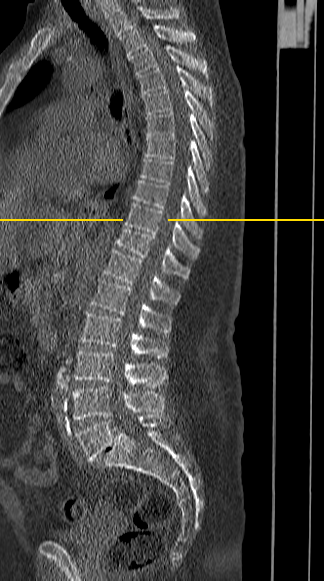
Sagittal CT along the spine; the yellow line, broken over the vertebra, marks the level of the next picture.
The line crosses the T10 vertebral body.
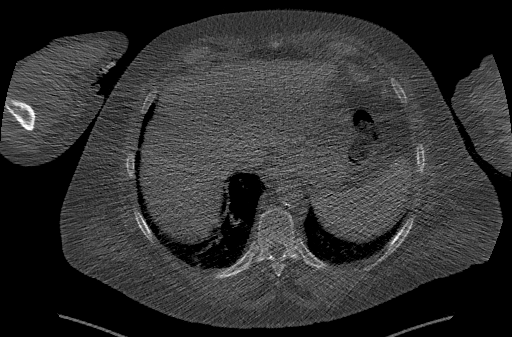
Axial CT, bone window.
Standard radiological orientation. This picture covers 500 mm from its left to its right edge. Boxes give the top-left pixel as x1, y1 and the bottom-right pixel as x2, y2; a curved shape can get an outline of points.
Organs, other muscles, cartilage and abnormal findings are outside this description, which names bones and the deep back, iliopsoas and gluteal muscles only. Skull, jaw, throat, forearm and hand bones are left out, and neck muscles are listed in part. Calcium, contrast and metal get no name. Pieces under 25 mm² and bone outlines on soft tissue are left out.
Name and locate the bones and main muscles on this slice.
[{"structure": "part of T9", "location": "x1=272 y1=263 x2=284 y2=275"}, {"structure": "T10 vertebra", "location": "x1=251 y1=208 x2=299 y2=267"}, {"structure": "left 7th rib", "location": "x1=392 y1=82 x2=405 y2=101"}, {"structure": "left 8th rib", "location": "x1=417 y1=144 x2=424 y2=170"}, {"structure": "left 9th rib", "location": "outline 412,216 411,227 398,246 378,261 386,254 399,231"}, {"structure": "left 10th rib", "location": "outline 297,239 326,266 318,268 305,262 295,246"}, {"structure": "right 7th rib", "location": "x1=144 y1=97 x2=151 y2=108"}, {"structure": "right 8th rib", "location": "x1=127 y1=154 x2=133 y2=176"}, {"structure": "right 9th rib", "location": "x1=134 y1=211 x2=151 y2=239"}, {"structure": "right 10th rib", "location": "outline 254,242 257,251 248,267 228,276 214,277 216,273 238,262"}, {"structure": "right humerus", "location": "x1=6 y1=97 x2=35 y2=131"}, {"structure": "left deep back muscles", "location": "x1=283 y1=266 x2=338 y2=296"}, {"structure": "right deep back muscles", "location": "x1=217 y1=266 x2=271 y2=297"}]